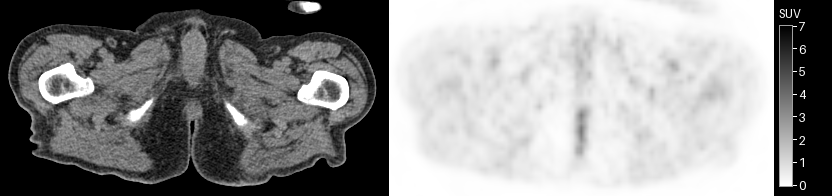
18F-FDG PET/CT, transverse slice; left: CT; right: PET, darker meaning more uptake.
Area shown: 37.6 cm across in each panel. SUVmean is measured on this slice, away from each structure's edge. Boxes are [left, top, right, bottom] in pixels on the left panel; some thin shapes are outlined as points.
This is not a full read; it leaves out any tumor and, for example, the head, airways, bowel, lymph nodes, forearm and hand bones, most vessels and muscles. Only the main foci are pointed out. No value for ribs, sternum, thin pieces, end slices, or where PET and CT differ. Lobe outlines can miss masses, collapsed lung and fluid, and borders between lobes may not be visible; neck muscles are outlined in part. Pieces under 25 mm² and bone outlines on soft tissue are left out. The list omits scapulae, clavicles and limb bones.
The slice passes through the pelvis.
Outlined structures:
- Left gluteus maximus: [247, 121, 327, 165]; SUVmean 0.7
- Right gluteus maximus: [53, 115, 147, 168]; SUVmean 0.8
- Left hip bone: [225, 101, 247, 126]
- Right hip bone: [128, 99, 152, 120]